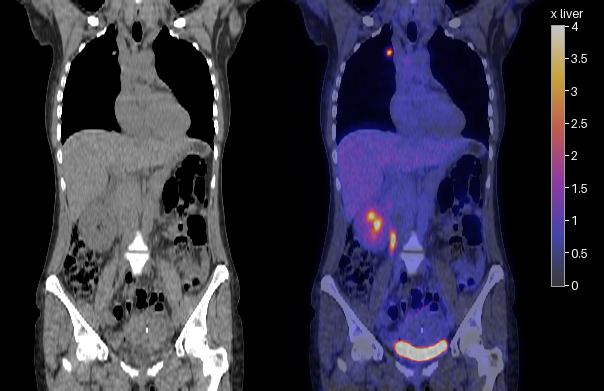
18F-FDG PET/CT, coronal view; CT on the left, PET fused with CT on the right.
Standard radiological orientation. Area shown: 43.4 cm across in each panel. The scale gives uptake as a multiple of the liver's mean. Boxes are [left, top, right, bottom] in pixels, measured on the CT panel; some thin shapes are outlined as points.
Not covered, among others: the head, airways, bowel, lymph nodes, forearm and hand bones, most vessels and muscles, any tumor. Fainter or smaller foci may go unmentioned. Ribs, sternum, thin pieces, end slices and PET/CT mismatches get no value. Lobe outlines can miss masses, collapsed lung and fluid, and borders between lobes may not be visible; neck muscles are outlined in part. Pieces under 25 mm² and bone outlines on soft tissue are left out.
The plane lies in the middle of the trunk.
[{"structure": "urinary bladder", "location": "[120, 341, 170, 362]", "uptake": "peak above 4 times the liver's mean, the top of the scale"}, {"structure": "gallbladder", "location": "[98, 188, 110, 199]"}, {"structure": "right kidney", "location": "[78, 206, 111, 249]", "uptake": "mean uptake 1.6 times the liver's"}, {"structure": "liver", "location": "[63, 131, 188, 221]", "uptake": "mean uptake on this slice 1.0 times the whole liver's mean"}, {"structure": "left lower lobe", "location": "[188, 131, 213, 146]"}, {"structure": "right lower lobe", "location": "outline 64,106 65,109 79,109 79,112 84,113 85,116 93,116 94,119 99,119 105,125 110,125 111,130 107,130 106,127 81,127 80,130 72,130 71,134 68,134 62,143 62,113", "uptake": "mean uptake 0.3 times the liver's"}, {"structure": "right middle lobe", "location": "[63, 84, 119, 130]", "uptake": "mean uptake 0.2 times the liver's"}, {"structure": "left upper lobe", "location": "[153, 28, 214, 130]", "uptake": "mean uptake 0.2 times the liver's"}, {"structure": "right upper lobe", "location": "[65, 25, 119, 87]", "uptake": "mean uptake 0.2 times the liver's"}, {"structure": "pancreas", "location": "[148, 169, 167, 190] and [119, 181, 137, 202]", "uptake": "mean uptake 0.6 times the liver's"}, {"structure": "stomach", "location": "[184, 141, 201, 152] and [164, 160, 176, 171]"}, {"structure": "left thyroid lobe", "location": "[143, 9, 151, 21]"}, {"structure": "right thyroid lobe", "location": "[126, 13, 132, 24]"}, {"structure": "myocardium", "location": "outline 156,94 169,94 180,106 184,106 187,109 190,116 190,124 186,134 182,134 181,137 157,137 156,134 152,134 146,124 146,113 152,124 159,128 160,131 163,131 164,135 178,135 179,131 182,131 187,124 186,116 181,108 173,105 172,102 168,102 167,99 161,99"}, {"structure": "right atrium", "location": "[114, 91, 144, 134]", "uptake": "mean uptake 0.8 times the liver's"}, {"structure": "left ventricle", "location": "[146, 97, 186, 134]", "uptake": "mean uptake 0.7 times the liver's"}, {"structure": "right ventricle", "location": "[139, 125, 154, 137]"}, {"structure": "aorta", "location": "[128, 50, 154, 77] and [142, 197, 154, 234] and [135, 88, 147, 102]", "uptake": "mean uptake 0.8 times the liver's"}, {"structure": "left iliac artery", "location": "outline 155,269 157,269 159,272 163,290 165,291 167,297 167,306 169,310 172,310 171,315 173,318 170,318 169,313 165,312 165,297 163,296 162,288 160,282 158,281 and [150, 260, 155, 265]"}, {"structure": "right iliac artery", "location": "outline 122,272 123,277 121,284 115,288 109,306 105,312 103,312 105,303 107,302 111,291 115,287 118,275 121,275"}, {"structure": "left iliac vein", "location": "[144, 260, 150, 271]"}, {"structure": "left external iliac vein", "location": "[172, 310, 178, 327]"}, {"structure": "right iliac vein", "location": "[119, 256, 126, 274]"}, {"structure": "right external iliac vein", "location": "[100, 313, 106, 327]"}, {"structure": "inferior vena cava", "location": "[123, 194, 137, 240]", "uptake": "mean uptake 0.7 times the liver's"}, {"structure": "portal and splenic vein", "location": "[111, 166, 124, 177]"}, {"structure": "pulmonary artery", "location": "[140, 66, 154, 80]", "uptake": "mean uptake 0.7 times the liver's"}, {"structure": "left gluteus medius", "location": "[216, 282, 229, 343]", "uptake": "mean uptake 0.2 times the liver's"}, {"structure": "right gluteus medius", "location": "[43, 294, 59, 359]", "uptake": "mean uptake 0.3 times the liver's"}, {"structure": "left gluteus minimus", "location": "[207, 297, 219, 346]", "uptake": "mean uptake 0.2 times the liver's"}, {"structure": "right gluteus minimus", "location": "[56, 300, 71, 349]", "uptake": "mean uptake 0.3 times the liver's"}, {"structure": "left iliopsoas", "location": "outline 162,260 172,266 178,275 181,293 184,297 187,297 188,294 199,294 204,285 208,285 208,290 203,299 197,303 187,321 180,321 166,293 160,271 and [193, 366, 202, 377]", "uptake": "mean uptake 0.3 times the liver's"}, {"structure": "right iliopsoas", "location": "outline 114,253 117,253 117,262 113,275 112,290 99,313 95,331 92,331 92,328 89,327 78,310 75,309 73,303 70,302 69,297 72,297 73,300 82,300 83,303 93,303 101,275 and [77, 366, 88, 381]", "uptake": "mean uptake 0.4 times the liver's"}, {"structure": "left ilium and acetabulum", "location": "outline 218,266 225,266 228,274 224,281 220,281 217,287 214,288 209,297 205,316 206,334 193,334 186,341 185,346 184,343 182,344 184,350 182,356 177,356 175,344 182,334 183,328 212,284 215,269", "uptake": "mean uptake 0.5 times the liver's"}, {"structure": "left pubic bone", "location": "[147, 363, 162, 374]"}, {"structure": "right ilium and acetabulum", "location": "outline 50,275 55,275 62,293 72,303 72,306 77,310 85,324 91,328 91,331 107,347 107,359 98,359 96,350 92,346 75,340 74,325 69,310 56,293 53,293 52,290 47,290 46,282", "uptake": "mean uptake 0.5 times the liver's"}, {"structure": "right pubic bone", "location": "[121, 363, 137, 377]"}, {"structure": "left clavicle", "location": "[175, 19, 184, 27]"}, {"structure": "right clavicle", "location": "[88, 16, 97, 24]"}, {"structure": "left femur", "location": "[185, 335, 227, 390]", "uptake": "mean uptake 0.3 times the liver's"}, {"structure": "right femur", "location": "[77, 341, 96, 362] and [63, 360, 71, 371]", "uptake": "mean uptake 0.3 times the liver's"}, {"structure": "vertebrae (parts of two levels)", "location": "[130, 238, 145, 249] and [127, 253, 147, 271]"}, {"structure": "right ribs", "location": "[97, 31, 104, 37] and [79, 44, 84, 52] and [66, 63, 69, 71] and [62, 78, 65, 87] and [58, 91, 61, 102] and [57, 106, 61, 118] and [57, 125, 60, 140] and [58, 150, 61, 162] and [61, 178, 64, 190]"}, {"structure": "left ribs", "location": "[170, 31, 177, 37] and [193, 44, 197, 49] and [207, 59, 211, 68] and [211, 75, 214, 83] and [215, 91, 217, 99] and [213, 106, 217, 115] and [214, 122, 217, 134] and [214, 147, 217, 159] and [212, 175, 214, 187]"}]
On PET there is increased uptake at [91, 210, 107, 237], in or next to the right kidney (peak above 4 times the liver's mean, the top of the scale).
There is a focus of increased uptake in the right lung field, in or next to the right upper lobe (peak uptake 3.8 times the liver's mean), at [110, 47, 118, 55].
Further areas of uptake in the abdomen or pelvis: [114, 231, 121, 249]; peak above 4 times the liver's mean, the top of the scale.